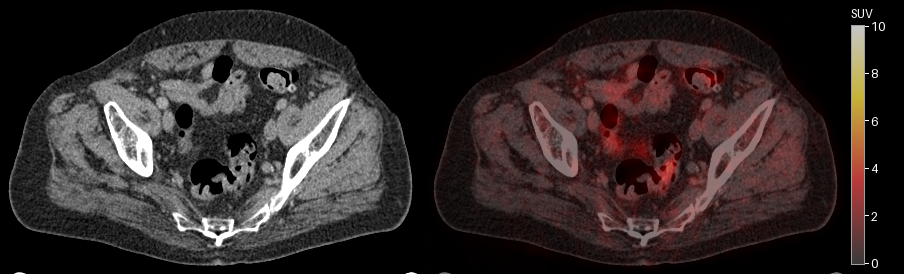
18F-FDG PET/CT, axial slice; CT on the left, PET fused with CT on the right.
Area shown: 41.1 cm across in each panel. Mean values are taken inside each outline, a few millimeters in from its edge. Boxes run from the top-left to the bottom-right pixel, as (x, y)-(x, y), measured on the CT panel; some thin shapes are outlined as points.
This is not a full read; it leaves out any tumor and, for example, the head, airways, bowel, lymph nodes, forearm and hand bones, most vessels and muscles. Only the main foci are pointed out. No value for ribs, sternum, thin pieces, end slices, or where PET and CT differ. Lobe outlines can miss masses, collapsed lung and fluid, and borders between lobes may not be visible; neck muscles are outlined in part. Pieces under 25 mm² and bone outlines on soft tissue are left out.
Pelvis.
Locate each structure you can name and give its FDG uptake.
| Structure | Location | Uptake |
|---|---|---|
| left external iliac artery | (277, 99)-(285, 109) | - |
| right external iliac artery | (156, 98)-(167, 107) | - |
| left external iliac vein | (263, 119)-(276, 140) | - |
| right iliac vein | (162, 110)-(173, 130) | - |
| left gluteus maximus | (262, 193)-(375, 240) | SUVmean 0.6 |
| right gluteus maximus | (49, 176)-(175, 241) | SUVmean 0.5 |
| left gluteus medius | (303, 116)-(378, 197) | SUVmean 1.1 |
| right gluteus medius | (49, 118)-(98, 181) | SUVmean 0.7 |
| left gluteus minimus | outline (351, 107) (366, 111) (366, 120) (341, 155) (314, 167) (314, 162) (336, 140) | SUVmean 1.0 |
| right gluteus minimus | (79, 107)-(124, 169) | SUVmean 0.6 |
| left iliopsoas | (276, 87)-(342, 143) | SUVmean 0.9 |
| right iliopsoas | (96, 84)-(159, 132) | SUVmean 0.8 |
| left ilium | outline (345, 99) (349, 99) (349, 104) (330, 146) (287, 194) (279, 209) (271, 209) (271, 199) (282, 189) (288, 151) (310, 133) (334, 105) | SUVmean 1.0 |
| right ilium | (103, 102)-(152, 177) | SUVmean 0.8 |
| sacrum | outline (266, 204) (272, 210) (258, 229) (239, 230) (223, 238) (219, 246) (215, 238) (199, 230) (180, 230) (173, 215) (179, 213) (196, 225) (201, 225) (203, 218) (232, 219) (241, 227) | SUVmean 0.7 |